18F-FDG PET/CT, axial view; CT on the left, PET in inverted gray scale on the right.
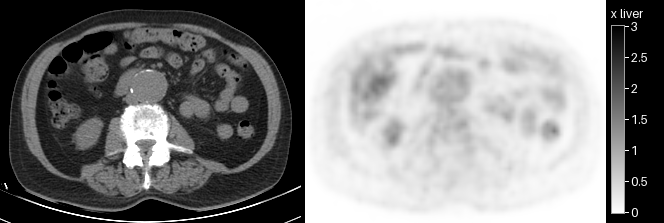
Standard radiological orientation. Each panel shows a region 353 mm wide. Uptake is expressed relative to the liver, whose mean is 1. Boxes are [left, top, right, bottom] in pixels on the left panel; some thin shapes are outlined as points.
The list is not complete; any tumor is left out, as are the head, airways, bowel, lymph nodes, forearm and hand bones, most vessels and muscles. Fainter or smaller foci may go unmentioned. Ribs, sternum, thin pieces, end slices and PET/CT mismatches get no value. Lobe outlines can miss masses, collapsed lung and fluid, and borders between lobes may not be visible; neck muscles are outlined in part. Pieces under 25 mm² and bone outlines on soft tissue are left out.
Abdomen.
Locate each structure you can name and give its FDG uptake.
Right kidney at [75, 117, 102, 148]. Aorta [132, 69, 166, 102]: mean uptake 0.9 times the liver's. Inferior vena cava at [125, 94, 136, 102]. The left deep back muscles are at [153, 158, 205, 192], mean uptake 0.3 times the liver's. The right deep back muscles are at [91, 166, 141, 195], mean uptake 0.3 times the liver's. Left psoas [171, 119, 192, 147]: mean uptake 0.4 times the liver's. Right psoas, [105, 119, 119, 152], mean uptake 0.4 times the liver's. Vertebrae (parts of two levels), [121, 105, 191, 166] and [149, 153, 161, 165] and [131, 154, 141, 166] and [144, 176, 149, 188], mean uptake 0.7 times the liver's.